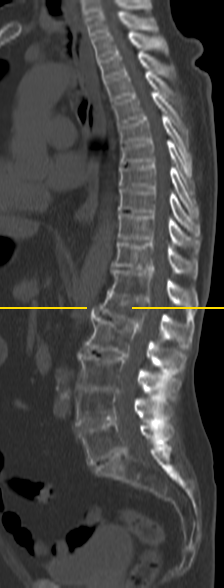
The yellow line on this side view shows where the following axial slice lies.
The line crosses the L1 vertebral body.
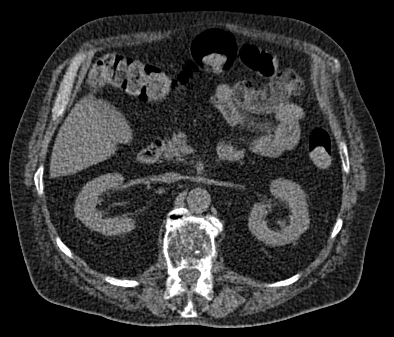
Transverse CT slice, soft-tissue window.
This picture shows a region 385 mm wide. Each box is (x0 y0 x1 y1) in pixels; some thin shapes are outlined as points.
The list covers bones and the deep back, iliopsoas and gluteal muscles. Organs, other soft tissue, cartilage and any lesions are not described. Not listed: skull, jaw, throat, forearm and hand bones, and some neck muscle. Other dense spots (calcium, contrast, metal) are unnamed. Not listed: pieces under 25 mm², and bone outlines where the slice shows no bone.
| Structure | Location |
|---|---|
| part of T12 | (182 303 195 316) and (173 284 181 293) and (196 284 203 294) |
| L1 vertebra | (164 217 221 299) |
| part of L2 | (170 209 186 214) and (212 217 221 225) |
| left 10th rib | (339 143 348 169) |
| left 11th rib | (332 218 341 236) |
| left 12th rib | (270 274 298 285) |
| right 10th rib | (35 166 43 192) |
| right 11th rib | (56 237 70 256) |
| right 12th rib | (105 277 137 285) |
| left deep back muscles | (199 286 267 316) |
| right deep back muscles | (118 287 180 313) |